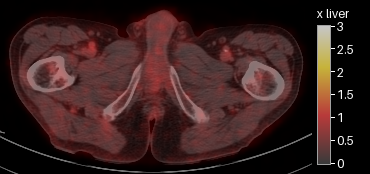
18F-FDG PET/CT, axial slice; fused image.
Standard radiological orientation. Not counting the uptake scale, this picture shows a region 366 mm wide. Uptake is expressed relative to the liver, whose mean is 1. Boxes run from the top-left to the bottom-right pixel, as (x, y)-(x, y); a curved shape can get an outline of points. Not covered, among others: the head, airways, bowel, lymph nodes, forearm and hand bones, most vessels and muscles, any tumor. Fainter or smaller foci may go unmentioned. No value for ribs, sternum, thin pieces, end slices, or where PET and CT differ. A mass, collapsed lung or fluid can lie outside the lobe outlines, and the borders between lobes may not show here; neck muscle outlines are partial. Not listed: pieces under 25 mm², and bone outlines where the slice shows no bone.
Pelvic level.
Anatomy and uptake:
- Left gluteus maximus: (182, 104)-(267, 152); mean uptake 0.3 times the liver's
- Right gluteus maximus: (33, 95)-(123, 149); mean uptake 0.4 times the liver's
- Left iliopsoas: (237, 57)-(250, 67)
- Right iliopsoas: (65, 55)-(74, 65)
- Left inferior pubic (ischiopubic) ramus and ischium: outline (168, 66) (175, 71) (185, 94) (206, 114) (206, 121) (197, 122) (183, 110) (171, 83); mean uptake 0.3 times the liver's
- Right inferior pubic (ischiopubic) ramus and ischium: outline (139, 65) (140, 76) (128, 103) (113, 119) (107, 119) (103, 110) (127, 88); mean uptake 0.4 times the liver's
- Left femur: (242, 61)-(284, 100); mean uptake 0.3 times the liver's
- Right femur: (27, 56)-(72, 92); mean uptake 0.4 times the liver's